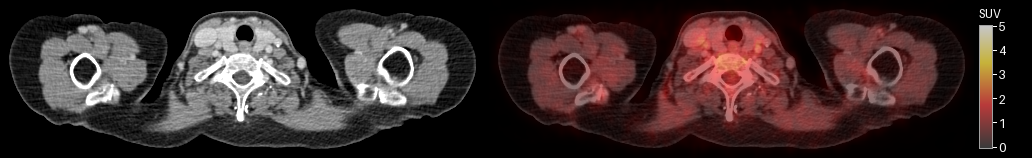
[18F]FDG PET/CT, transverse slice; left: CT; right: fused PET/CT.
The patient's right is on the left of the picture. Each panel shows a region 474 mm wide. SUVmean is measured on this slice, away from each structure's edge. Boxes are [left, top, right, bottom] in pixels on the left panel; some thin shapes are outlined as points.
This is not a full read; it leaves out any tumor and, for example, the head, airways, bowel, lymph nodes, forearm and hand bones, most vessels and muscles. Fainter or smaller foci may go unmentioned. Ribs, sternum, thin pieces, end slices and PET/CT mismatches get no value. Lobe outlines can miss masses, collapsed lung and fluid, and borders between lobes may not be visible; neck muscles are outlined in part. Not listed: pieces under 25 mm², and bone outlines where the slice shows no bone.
Lower neck and top of the chest.
| Structure | Location | Uptake |
|---|---|---|
| left thyroid lobe | [254, 28, 273, 51] | SUVmean 1.3 |
| right thyroid lobe | [219, 25, 236, 51] | SUVmean 1.4 |
| left deep back muscles | [249, 93, 273, 113] | SUVmean 0.9 |
| right deep back muscles | [208, 88, 233, 110] | SUVmean 0.8 |
| left clavicle | [355, 83, 376, 97] | - |
| right clavicle | [112, 88, 118, 96] | - |
| left humerus | [376, 46, 413, 88] | SUVmean 0.4 |
| right humerus | [70, 53, 101, 90] | SUVmean 0.5 |
| left scapula | [376, 83, 404, 104] | - |
| right scapula | [86, 81, 113, 105] | SUVmean 0.9 |
| vertebra | outline 235,54 253,57 262,75 273,83 263,82 247,94 241,121 237,118 239,103 234,91 222,81 208,82 225,69 229,57 | SUVmean 1.9 |
| right rib | [195, 60, 222, 81] | - |
| left rib | [268, 68, 290, 84] | - |